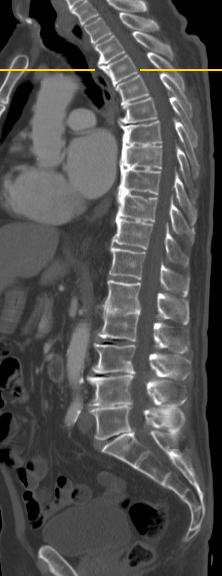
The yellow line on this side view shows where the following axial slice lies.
Level: T4.
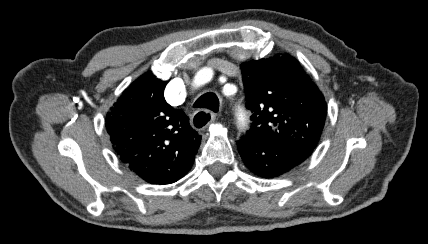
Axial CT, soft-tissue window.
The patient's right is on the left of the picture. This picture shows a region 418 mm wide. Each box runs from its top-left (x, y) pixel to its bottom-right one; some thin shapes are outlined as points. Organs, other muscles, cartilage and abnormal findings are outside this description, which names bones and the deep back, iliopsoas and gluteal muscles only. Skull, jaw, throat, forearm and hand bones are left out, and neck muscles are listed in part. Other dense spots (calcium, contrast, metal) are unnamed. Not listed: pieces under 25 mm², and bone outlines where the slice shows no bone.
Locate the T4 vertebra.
At (200, 124) to (233, 164) and (208, 176) to (236, 198).
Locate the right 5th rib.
Outline (197, 159) (201, 164) (200, 171) (175, 194) (145, 194) (139, 191) (143, 185) (167, 185) (179, 181) (195, 168).
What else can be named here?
Right deep back muscles: (185, 185) to (213, 204)
Right 4th rib: (103, 150) to (121, 172)
Part of T5: (180, 170) to (213, 195) and (237, 181) to (255, 191) and (222, 172) to (235, 180)
Left 5th rib: outline (235, 163) (240, 171) (251, 177) (260, 180) (276, 179) (285, 181) (287, 184) (265, 190) (255, 188) (239, 176)
Left scapula: outline (351, 138) (362, 138) (365, 145) (349, 153) (344, 167) (329, 186) (330, 193) (340, 197) (340, 202) (328, 203) (319, 188) (312, 184) (280, 203) (285, 193) (310, 181) (318, 184) (328, 179) (343, 163) (347, 141)
Left deep back muscles: (223, 185) to (250, 203)
Right scapula: outline (64, 133) (78, 145) (90, 177) (108, 189) (116, 186) (126, 190) (141, 200) (143, 211) (126, 192) (109, 190) (101, 194) (103, 210) (99, 214) (90, 212) (88, 206) (96, 199) (96, 193) (76, 163) (59, 151) (58, 144)
Left 3rd rib: (328, 101) to (336, 124)
Left 2nd rib: (299, 53) to (318, 78)
Left 4th rib: (309, 142) to (327, 167)
Right 3rd rib: (95, 115) to (104, 134)
Right 2nd rib: (115, 78) to (130, 94)
Sternum: (183, 27) to (243, 57)